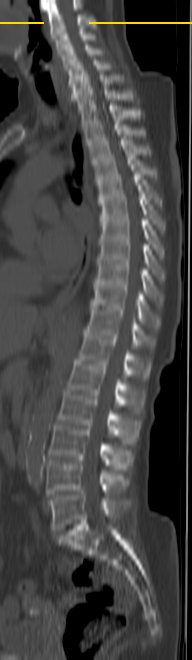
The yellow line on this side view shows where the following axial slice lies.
Level: C2.
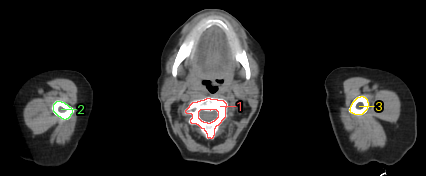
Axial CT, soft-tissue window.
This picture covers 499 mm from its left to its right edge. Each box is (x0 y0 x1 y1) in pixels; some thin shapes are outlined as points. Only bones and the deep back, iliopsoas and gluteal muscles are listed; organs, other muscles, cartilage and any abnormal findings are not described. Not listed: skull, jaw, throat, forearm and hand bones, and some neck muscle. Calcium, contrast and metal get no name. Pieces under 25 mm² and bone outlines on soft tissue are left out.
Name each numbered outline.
1: C2 vertebra
2: right humerus
3: left humerus